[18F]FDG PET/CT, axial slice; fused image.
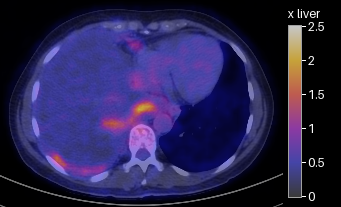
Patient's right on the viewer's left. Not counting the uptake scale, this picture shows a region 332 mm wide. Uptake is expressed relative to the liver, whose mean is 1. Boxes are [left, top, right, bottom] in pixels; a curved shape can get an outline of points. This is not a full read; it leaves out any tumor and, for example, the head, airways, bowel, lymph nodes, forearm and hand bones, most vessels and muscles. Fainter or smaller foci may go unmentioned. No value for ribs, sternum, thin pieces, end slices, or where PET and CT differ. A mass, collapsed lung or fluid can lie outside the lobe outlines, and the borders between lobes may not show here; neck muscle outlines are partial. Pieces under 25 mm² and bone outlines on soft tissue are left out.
The slice passes through the chest.
Anatomy and uptake:
- Left lower lobe: [159, 76, 248, 171]; mean uptake 0.3 times the liver's
- Left upper lobe: [220, 42, 244, 81]
- Myocardium: outline 203,38 213,39 219,45 223,54 223,68 213,90 202,99 190,101 178,96 172,89 171,70 184,52
- Right atrium: [135, 55, 166, 87]; mean uptake 0.7 times the liver's
- Left ventricle: [178, 44, 217, 92]; mean uptake 0.6 times the liver's
- Right ventricle: [143, 34, 202, 72]; mean uptake 0.5 times the liver's
- Aorta: [153, 114, 171, 132]; mean uptake 0.7 times the liver's
- Inferior vena cava: [132, 78, 147, 90]
- Left deep back muscles: [148, 169, 185, 186]; mean uptake 0.2 times the liver's
- Right deep back muscles: [107, 168, 140, 187]; mean uptake 0.3 times the liver's
- Vertebra: [123, 124, 162, 172]; mean uptake 0.9 times the liver's
- Right ribs: [43, 47, 58, 63] and [32, 82, 38, 101] and [32, 118, 38, 136] and [46, 156, 66, 174] and [92, 172, 108, 181]
- Left ribs: [232, 45, 245, 62] and [248, 83, 253, 100] and [246, 115, 252, 133] and [215, 156, 234, 172] and [169, 164, 188, 175]
Focal uptake in the chest, near the midline, at [134, 103, 153, 114]: peak uptake 2.1 times the liver's mean. There is a focus of increased uptake in the chest, right of the midline, next to a right rib (peak uptake 1.7 times the liver's mean), at [54, 156, 61, 162]. Focal uptake in the chest, right of the midline, at [105, 121, 117, 125]: peak uptake 1.6 times the liver's mean.